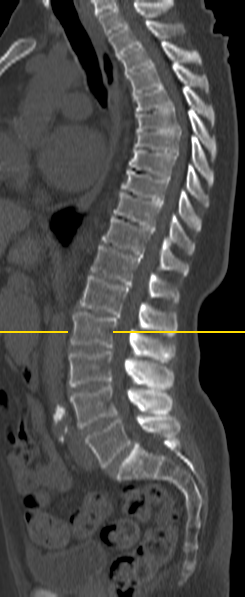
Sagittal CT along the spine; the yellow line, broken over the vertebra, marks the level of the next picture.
Level: L2.
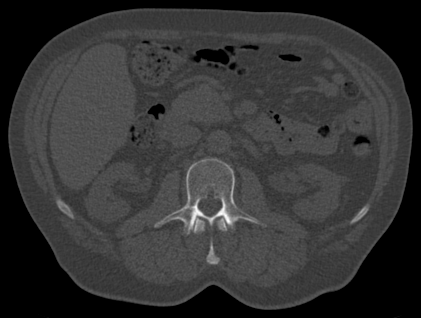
CT, axial slice, bone window.
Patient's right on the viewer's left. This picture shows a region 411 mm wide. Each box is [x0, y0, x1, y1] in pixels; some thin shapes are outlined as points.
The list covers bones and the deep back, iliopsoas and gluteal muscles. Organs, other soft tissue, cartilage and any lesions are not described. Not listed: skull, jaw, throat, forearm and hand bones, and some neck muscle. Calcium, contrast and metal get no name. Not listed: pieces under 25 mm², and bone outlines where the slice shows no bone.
| Structure | Location |
|---|---|
| part of L1 | [207, 245, 218, 262] and [195, 219, 203, 232] and [218, 220, 226, 230] |
| L2 vertebra | outline 204,159 218,159 229,165 234,171 234,204 257,222 238,218 232,227 223,215 216,216 212,224 203,216 196,215 189,233 184,232 185,223 178,218 156,227 156,222 184,207 188,199 188,168 |
| left 11th rib | [350, 203, 369, 222] |
| right 11th rib | [56, 197, 72, 218] |
| left deep back muscles | [221, 225, 301, 281] |
| right deep back muscles | [124, 226, 204, 279] |
| left psoas | [239, 168, 266, 212] |
| right psoas | [153, 173, 178, 213] |